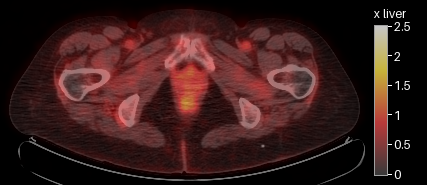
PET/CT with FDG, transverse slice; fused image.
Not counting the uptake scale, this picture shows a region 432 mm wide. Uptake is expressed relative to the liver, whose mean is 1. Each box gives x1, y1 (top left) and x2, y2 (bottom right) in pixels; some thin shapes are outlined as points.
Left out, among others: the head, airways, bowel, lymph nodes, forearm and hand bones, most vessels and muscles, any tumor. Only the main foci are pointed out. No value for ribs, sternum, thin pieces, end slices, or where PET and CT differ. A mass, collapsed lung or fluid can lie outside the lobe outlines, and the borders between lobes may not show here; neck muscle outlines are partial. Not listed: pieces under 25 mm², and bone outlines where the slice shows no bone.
Pelvis.
[{"structure": "left gluteus maximus", "location": "outline 292,103 304,103 306,109 303,114 269,133 210,148 204,144 206,135 215,129 235,127 253,131 273,111", "uptake": "mean uptake 0.3 times the liver's"}, {"structure": "right gluteus maximus", "location": "x1=67 y1=103 x2=162 y2=146", "uptake": "mean uptake 0.3 times the liver's"}, {"structure": "left iliopsoas", "location": "x1=258 y1=51 x2=280 y2=66", "uptake": "mean uptake 0.3 times the liver's"}, {"structure": "right iliopsoas", "location": "x1=94 y1=46 x2=119 y2=65", "uptake": "mean uptake 0.4 times the liver's"}, {"structure": "left pubic bone", "location": "x1=190 y1=36 x2=214 y2=72", "uptake": "mean uptake 0.6 times the liver's"}, {"structure": "left ischium", "location": "x1=239 y1=98 x2=260 y2=128", "uptake": "mean uptake 0.4 times the liver's"}, {"structure": "right pubic bone", "location": "x1=165 y1=35 x2=189 y2=69", "uptake": "mean uptake 0.6 times the liver's"}, {"structure": "right ischium", "location": "x1=119 y1=94 x2=138 y2=126", "uptake": "mean uptake 0.5 times the liver's"}, {"structure": "left femur", "location": "x1=267 y1=64 x2=314 y2=97", "uptake": "mean uptake 0.3 times the liver's"}, {"structure": "right femur", "location": "x1=59 y1=68 x2=110 y2=100", "uptake": "mean uptake 0.3 times the liver's"}]